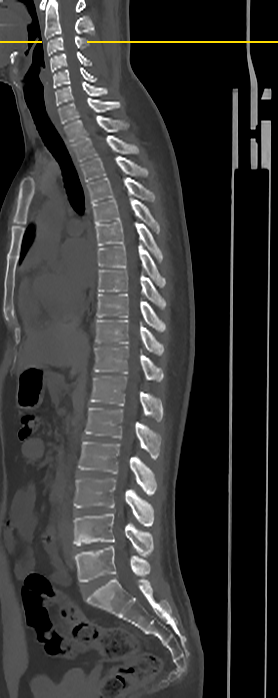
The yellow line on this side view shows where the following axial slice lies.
Level: C3.
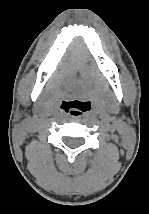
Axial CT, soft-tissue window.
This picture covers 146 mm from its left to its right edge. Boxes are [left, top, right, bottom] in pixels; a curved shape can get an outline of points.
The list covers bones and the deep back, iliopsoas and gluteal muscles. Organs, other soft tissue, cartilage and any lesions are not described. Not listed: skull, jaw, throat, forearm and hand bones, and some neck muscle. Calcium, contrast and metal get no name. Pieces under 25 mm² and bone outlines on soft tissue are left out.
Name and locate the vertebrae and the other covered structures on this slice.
C3 vertebra: [47, 121, 100, 163]